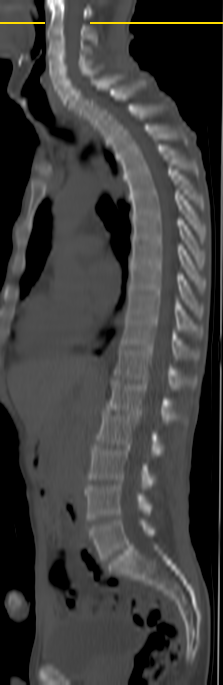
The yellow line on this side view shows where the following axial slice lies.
The slice is at C2.
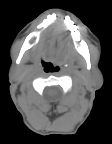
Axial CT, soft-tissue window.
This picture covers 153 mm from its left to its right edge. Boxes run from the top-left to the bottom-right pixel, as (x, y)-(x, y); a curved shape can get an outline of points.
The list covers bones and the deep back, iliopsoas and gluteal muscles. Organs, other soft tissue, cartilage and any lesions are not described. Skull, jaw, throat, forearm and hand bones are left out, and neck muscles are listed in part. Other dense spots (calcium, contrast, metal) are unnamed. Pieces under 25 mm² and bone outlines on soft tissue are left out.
C2 vertebra at (33, 76)-(70, 93).